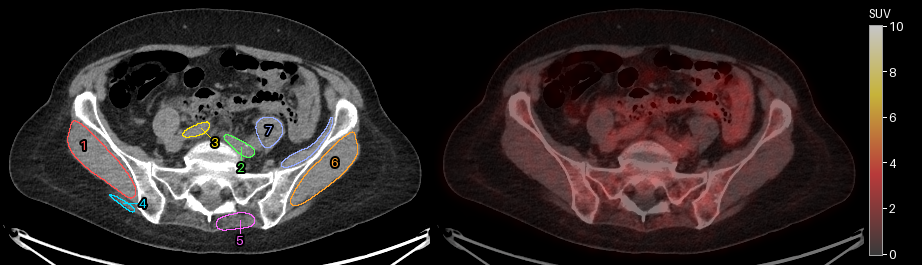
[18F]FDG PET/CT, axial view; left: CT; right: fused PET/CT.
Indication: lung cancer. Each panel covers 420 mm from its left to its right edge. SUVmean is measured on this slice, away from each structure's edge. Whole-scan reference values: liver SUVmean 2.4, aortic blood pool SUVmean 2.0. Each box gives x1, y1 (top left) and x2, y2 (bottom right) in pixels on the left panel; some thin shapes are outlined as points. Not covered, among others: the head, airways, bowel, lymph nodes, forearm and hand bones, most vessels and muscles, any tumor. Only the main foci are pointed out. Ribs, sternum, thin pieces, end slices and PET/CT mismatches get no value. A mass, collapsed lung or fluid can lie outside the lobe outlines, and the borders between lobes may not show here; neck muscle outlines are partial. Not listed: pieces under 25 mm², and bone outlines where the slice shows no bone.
Pelvis.
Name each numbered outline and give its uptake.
1: right gluteus medius, mean SUV 0.9
2: left iliac vein, mean SUV 2.0, below the liver
3: right iliac artery
4: right gluteus maximus
5: left paraspinal muscles, mean SUV 1.2
6: left gluteus medius, mean SUV 0.8
7: left psoas and iliacus, mean SUV 0.8
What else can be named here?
Left iliac artery: x1=248 y1=137 x2=261 y2=148
Right iliac vein: x1=168 y1=136 x2=184 y2=151
Right paraspinal muscles: x1=168 y1=207 x2=202 y2=228; mean SUV 0.8
Left gluteus maximus: x1=293 y1=207 x2=306 y2=214
Right psoas muscle: x1=153 y1=109 x2=179 y2=144; mean SUV 1.0
Right iliacus muscle: x1=114 y1=137 x2=147 y2=159
Left iliac bone: outline 341,99 350,102 356,110 353,128 330,143 297,178 286,199 284,213 274,225 264,228 259,202 272,189 275,174 303,164 319,150 333,128 336,105; mean SUV 1.5
Right iliac bone: outline 85,91 95,97 97,116 112,141 131,157 149,163 151,180 164,199 158,222 147,219 138,208 138,190 124,161 99,133 77,116 75,100; mean SUV 1.5
Sacrum: x1=152 y1=158 x2=272 y2=220; mean SUV 1.6
Vertebra: x1=193 y1=141 x2=231 y2=153